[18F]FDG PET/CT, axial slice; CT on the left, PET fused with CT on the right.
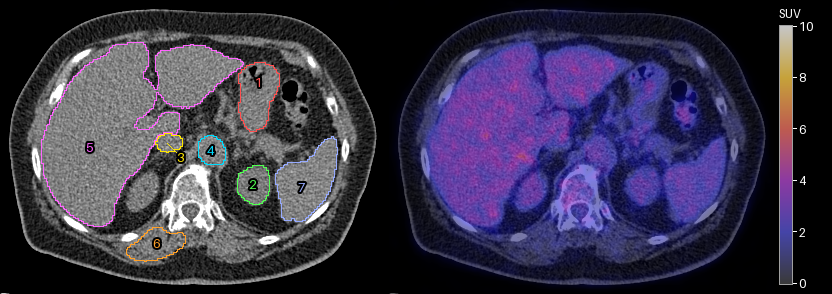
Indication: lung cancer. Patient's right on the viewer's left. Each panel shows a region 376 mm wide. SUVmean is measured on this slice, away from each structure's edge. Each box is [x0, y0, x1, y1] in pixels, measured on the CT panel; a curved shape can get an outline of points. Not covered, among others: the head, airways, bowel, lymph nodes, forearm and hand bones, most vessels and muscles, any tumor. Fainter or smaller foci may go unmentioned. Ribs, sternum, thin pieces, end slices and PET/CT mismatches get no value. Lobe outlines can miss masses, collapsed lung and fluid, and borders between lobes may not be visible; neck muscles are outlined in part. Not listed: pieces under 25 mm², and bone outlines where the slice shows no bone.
Abdominal level.
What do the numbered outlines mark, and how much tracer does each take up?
1: stomach, SUVmean 2.0, below the liver
2: left kidney, SUVmean 2.5, below the liver
3: inferior vena cava, SUVmean 2.4, below the liver
4: aorta, SUVmean 2.5, below the liver
5: liver, SUVmean 3.1
6: right deep back muscles, SUVmean 1.1
7: spleen, SUVmean 2.5, below the liver
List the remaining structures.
Left adrenal gland: [234, 141, 246, 160]
Right adrenal gland: [152, 153, 166, 158]
Right kidney: [126, 172, 159, 211]; SUVmean 2.8, similar to the liver
Pancreas: [246, 133, 288, 161] and [221, 93, 236, 124]; SUVmean 1.7, below the liver
Portal and splenic vein: [135, 116, 156, 128]
Left deep back muscles: [198, 226, 251, 258]; SUVmean 1.0
Vertebrae (parts of two levels): [169, 167, 213, 231] and [178, 222, 183, 228]; SUVmean 2.5
Right ribs: [50, 84, 63, 101] and [32, 147, 39, 177] and [163, 203, 168, 215] and [64, 215, 86, 231] and [121, 233, 136, 240]
Left ribs: [327, 98, 336, 111] and [343, 139, 348, 160] and [307, 202, 328, 221] and [212, 204, 225, 220] and [260, 236, 279, 243]